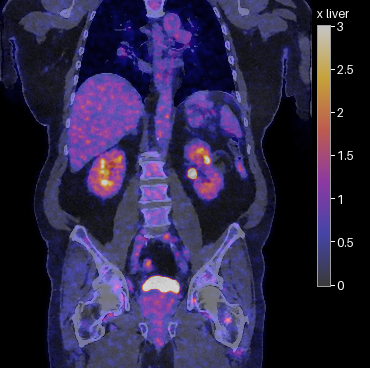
[18F]FDG PET/CT, coronal reformat; PET fused with CT.
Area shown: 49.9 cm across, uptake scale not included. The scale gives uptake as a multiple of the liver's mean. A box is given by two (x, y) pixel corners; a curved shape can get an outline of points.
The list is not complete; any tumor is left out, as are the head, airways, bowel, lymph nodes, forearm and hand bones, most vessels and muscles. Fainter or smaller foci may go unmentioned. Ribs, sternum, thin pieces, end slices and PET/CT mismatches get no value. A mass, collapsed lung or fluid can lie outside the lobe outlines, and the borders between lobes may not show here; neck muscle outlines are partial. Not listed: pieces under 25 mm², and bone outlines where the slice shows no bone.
The plane lies in the middle of the trunk.
| Structure | Location | Uptake |
|---|---|---|
| left adrenal | (184, 125)-(189, 129) | - |
| right adrenal | (126, 125)-(135, 134) | - |
| bladder | (151, 279)-(178, 298) | peak above the display maximum of 3 x liver |
| left kidney | (183, 138)-(223, 199) | about 1.2 x liver |
| right kidney | (87, 148)-(125, 197) | about 1.6 x liver |
| liver | (68, 73)-(143, 172) | here 1.0 times the whole liver's mean |
| lower lobe of the left lung | (174, 56)-(234, 104) | about 0.2 x liver |
| lower lobe of the right lung | (77, 39)-(148, 97) and (123, 34)-(146, 45) | about 0.2 x liver |
| upper lobe of the left lung | (165, 0)-(228, 63) | about 0.3 x liver |
| upper lobe of the right lung | (85, 0)-(146, 45) | about 0.3 x liver |
| spleen | (221, 104)-(240, 135) and (184, 90)-(212, 107) and (188, 114)-(202, 125) | about 0.8 x liver |
| stomach with its contents | (187, 109)-(189, 112) | - |
| aorta | (154, 81)-(171, 139) and (164, 13)-(179, 34) | about 0.9 x liver |
| left iliac vein | (176, 252)-(187, 272) and (159, 232)-(171, 242) | about 1.2 x liver |
| right iliac vein | (131, 233)-(142, 264) | about 0.9 x liver |
| pulmonary artery | (175, 30)-(190, 42) | about 1.0 x liver |
| left gluteus medius | (230, 239)-(248, 298) | about 0.3 x liver |
| right gluteus medius | (62, 244)-(85, 304) | about 0.4 x liver |
| left gluteus minimus | (219, 252)-(235, 298) | about 0.3 x liver |
| right gluteus minimus | (79, 248)-(96, 297) | about 0.4 x liver |
| left iliopsoas muscle | outline (169, 169) (176, 176) (182, 191) (187, 195) (194, 210) (201, 246) (203, 247) (212, 242) (220, 233) (225, 232) (220, 246) (196, 269) (192, 269) (190, 259) (183, 251) (183, 244) (173, 222) (171, 212) (172, 199) (169, 193) (169, 184) (171, 183) | about 0.2 x liver |
| right iliopsoas muscle | outline (134, 175) (138, 190) (137, 221) (126, 248) (123, 262) (121, 266) (115, 266) (94, 246) (92, 238) (101, 244) (110, 242) (115, 232) (115, 218) (122, 193) (131, 176) | about 0.2 x liver |
| left iliac bone and acetabulum | outline (231, 223) (238, 224) (244, 233) (244, 237) (238, 237) (233, 241) (221, 257) (217, 272) (223, 279) (221, 288) (205, 287) (201, 289) (193, 295) (193, 307) (188, 308) (187, 293) (191, 279) (224, 242) | about 0.5 x liver |
| left pubis | (168, 320)-(176, 337) | - |
| right iliac bone and acetabulum | outline (76, 224) (84, 228) (93, 246) (118, 269) (125, 279) (128, 309) (124, 308) (119, 294) (113, 289) (93, 288) (91, 283) (98, 276) (93, 257) (83, 244) (69, 237) | about 0.6 x liver |
| right ischiopubic ramus | (140, 322)-(146, 336) | - |
| sacrum | (147, 234)-(151, 237) | - |
| left femur | (196, 287)-(247, 349) | about 0.3 x liver |
| right femur | (72, 287)-(121, 346) | about 0.3 x liver |
| left scapula | (238, 0)-(248, 14) | - |
| right scapula | (60, 0)-(74, 17) | - |
| vertebrae (parts of six levels) | (145, 0)-(164, 12) and (154, 13)-(160, 15) and (142, 151)-(157, 154) and (140, 159)-(165, 178) and (140, 184)-(169, 202) and (141, 207)-(169, 226) | about 0.9 x liver |
| right ribs | (90, 11)-(95, 19) and (83, 30)-(87, 39) and (79, 48)-(83, 54) and (76, 60)-(79, 67) and (74, 75)-(78, 84) and (71, 93)-(73, 103) and (65, 118)-(69, 127) and (63, 145)-(67, 153) | - |
| left ribs | (213, 8)-(218, 17) and (221, 25)-(225, 34) and (225, 41)-(229, 49) and (228, 56)-(232, 63) and (232, 70)-(235, 78) and (235, 90)-(239, 100) and (243, 118)-(246, 125) and (247, 144)-(249, 153) | - |
On PET there is increased uptake at (142, 275)-(178, 292), in or next to the bladder (peak above the display maximum of 3 x liver). On PET there is increased uptake at (187, 168)-(196, 178), (196, 148)-(203, 153) and (203, 155)-(209, 163), in or next to the left kidney (highest among them: peak above the display maximum of 3 x liver). Increased uptake in or close to the right kidney lies at (98, 159)-(112, 187) and (115, 155)-(120, 162); brightest of these: peak above the display maximum of 3 x liver.